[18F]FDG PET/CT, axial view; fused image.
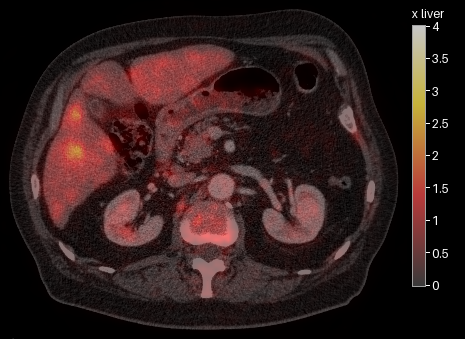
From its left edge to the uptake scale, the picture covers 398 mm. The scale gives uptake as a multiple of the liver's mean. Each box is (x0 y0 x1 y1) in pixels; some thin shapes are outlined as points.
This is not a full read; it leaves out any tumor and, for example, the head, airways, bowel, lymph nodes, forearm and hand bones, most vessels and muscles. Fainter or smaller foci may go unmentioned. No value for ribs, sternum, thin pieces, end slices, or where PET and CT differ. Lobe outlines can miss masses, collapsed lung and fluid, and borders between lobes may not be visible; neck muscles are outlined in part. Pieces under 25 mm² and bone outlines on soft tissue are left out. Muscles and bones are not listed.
Abdominal level.
The gallbladder is at (88 97 107 120). Left kidney (262 184 324 243): mean uptake 0.5 times the liver's. The right kidney is at (103 191 164 245), mean uptake 0.7 times the liver's. The liver is at outline 197,44 228,48 234,58 173,102 159,105 136,98 124,105 97,95 85,95 89,116 107,136 117,170 112,178 98,185 74,208 63,227 56,226 43,194 44,164 69,98 84,75 100,63 113,60 130,80 131,64 137,57, mean uptake on this slice 0.9 times the whole liver's mean away from the focus. The pancreas is at (180 117 215 162), mean uptake 0.5 times the liver's. Stomach, (157 64 281 131), mean uptake 0.4 times the liver's. Aorta (208 174 233 199): mean uptake 0.6 times the liver's. Inferior vena cava, (168 172 193 186), mean uptake 0.6 times the liver's. Portal and splenic vein: (210 127 218 136).
Focal uptake in the liver, at (71 146 80 155): peak uptake 2.3 times the liver's mean.